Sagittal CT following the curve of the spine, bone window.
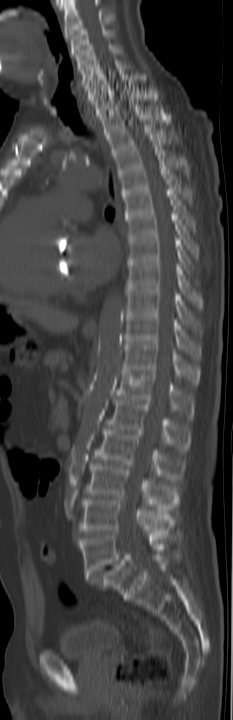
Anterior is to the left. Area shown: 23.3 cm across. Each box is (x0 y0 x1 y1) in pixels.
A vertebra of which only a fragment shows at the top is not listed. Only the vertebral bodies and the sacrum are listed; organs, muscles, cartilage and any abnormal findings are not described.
Vertebral bodies, top to bottom:
C2: (63 0 82 39) (only partly shown)
C3: (70 33 88 49)
C4: (77 49 94 64)
C5: (82 65 100 79)
C6: (87 78 107 95)
C7: (94 90 114 114)
T1: (102 110 123 131)
T2: (109 133 132 150)
T3: (116 150 141 169)
T4: (121 170 148 194)
T5: (125 195 152 214)
T6: (128 215 156 239)
T7: (130 240 159 259)
T8: (129 260 159 289)
T9: (128 290 159 314)
T10: (126 315 157 339)
T11: (124 345 157 369)
T12: (119 375 152 399)
L1: (112 403 147 429)
L2: (101 433 138 464)
L3: (90 465 128 494)
L4: (82 500 119 529)
L5: (81 535 117 569)
Sacrum and coccyx: (103 555 209 699)